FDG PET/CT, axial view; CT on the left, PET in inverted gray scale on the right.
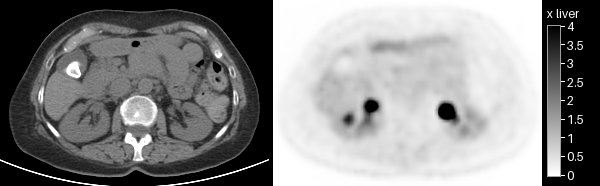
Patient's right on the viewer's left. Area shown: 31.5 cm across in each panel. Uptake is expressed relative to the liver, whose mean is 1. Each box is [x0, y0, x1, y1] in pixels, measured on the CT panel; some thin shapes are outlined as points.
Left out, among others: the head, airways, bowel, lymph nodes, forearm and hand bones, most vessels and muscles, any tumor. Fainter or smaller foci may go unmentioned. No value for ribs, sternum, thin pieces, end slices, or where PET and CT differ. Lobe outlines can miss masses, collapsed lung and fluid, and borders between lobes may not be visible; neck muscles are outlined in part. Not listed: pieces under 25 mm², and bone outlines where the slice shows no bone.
Abdomen.
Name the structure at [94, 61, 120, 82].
Pancreas, about 0.8 x liver.
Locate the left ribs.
At [229, 67, 235, 77] and [234, 92, 238, 104] and [216, 126, 226, 137].
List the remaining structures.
Gallbladder: [58, 50, 84, 67]
Aorta: [138, 78, 152, 92]
Left kidney: [170, 102, 211, 140]; about 1.3 x liver
Left paraspinal muscles: [143, 142, 188, 163]; about 0.5 x liver
Stomach with its contents: [94, 37, 179, 55]; about 1.3 x liver
Right kidney: [60, 105, 109, 141]; about 1.4 x liver
Right paraspinal muscles: [84, 142, 132, 162]; about 0.6 x liver
Liver: [44, 70, 84, 119]; mean uptake on this slice 1.0 times the whole liver's mean
Vertebrae (parts of two levels): [121, 96, 156, 123] and [140, 120, 149, 123] and [124, 133, 130, 142] and [146, 134, 151, 141] and [127, 137, 147, 160]
Right ribs: [38, 88, 42, 102] and [47, 123, 58, 136]
Right psoas muscle: [112, 112, 119, 132]
IVC: [110, 78, 129, 96]; about 0.8 x liver
Left psoas muscle: [158, 113, 164, 132]
Increased uptake in or close to the left kidney lies at [165, 102, 185, 123]; peak above the display maximum of 4 x liver. On PET there is increased uptake at [69, 113, 80, 125] and [89, 98, 106, 125], in or next to the right kidney (brightest of these: peak above the display maximum of 4 x liver).